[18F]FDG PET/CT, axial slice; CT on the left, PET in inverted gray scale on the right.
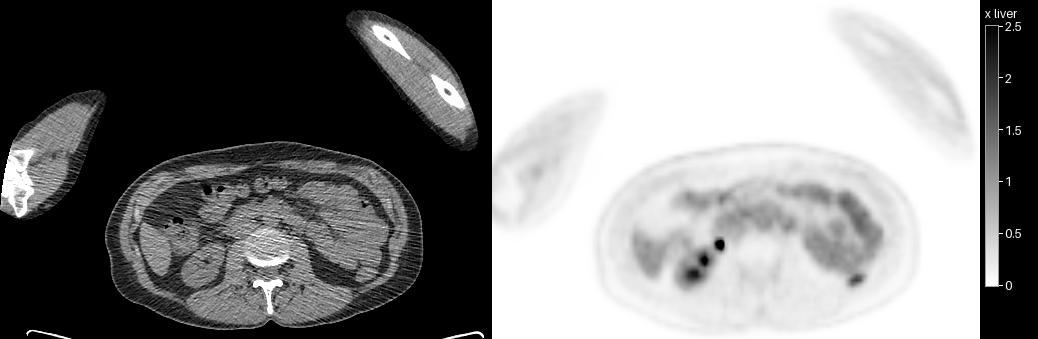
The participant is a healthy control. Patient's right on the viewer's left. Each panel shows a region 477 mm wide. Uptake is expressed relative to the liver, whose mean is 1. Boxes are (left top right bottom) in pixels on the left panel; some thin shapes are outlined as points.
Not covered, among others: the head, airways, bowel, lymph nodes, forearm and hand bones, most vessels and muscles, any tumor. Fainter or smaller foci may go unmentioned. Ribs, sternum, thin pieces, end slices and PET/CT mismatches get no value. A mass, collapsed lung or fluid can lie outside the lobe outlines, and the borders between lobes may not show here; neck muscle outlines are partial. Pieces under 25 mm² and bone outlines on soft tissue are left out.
Abdomen.
On this slice:
Right kidney: (179 244 223 287); about 1.4 x liver
Liver: (140 222 171 275); mean uptake on this slice 0.9 times the whole liver's mean
Aorta: (262 213 280 226)
IVC: (233 221 255 237); about 0.8 x liver
Left paraspinal muscles: (275 285 344 319); about 0.2 x liver
Right paraspinal muscles: (192 288 263 321); about 0.2 x liver
Left psoas muscle: (292 240 310 275); about 0.2 x liver
Right psoas muscle: (226 243 242 281); about 0.3 x liver
Right humerus: (3 162 32 215); about 0.1 x liver
Vertebra: (249 257 287 265) and (254 280 282 312)
On PET there is increased uptake at (197 271 206 277), (208 255 215 265) and (223 240 231 249), in or next to the right kidney (brightest of these: peak above the display maximum of 2.5 x liver).